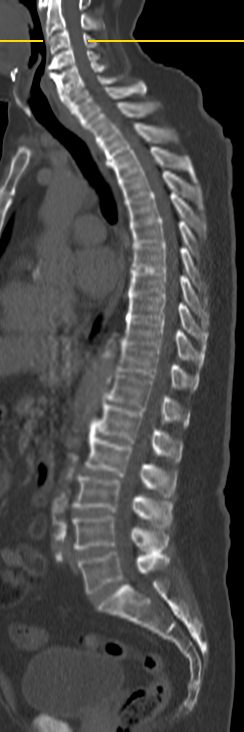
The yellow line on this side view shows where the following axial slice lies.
The line crosses the C3 vertebral body.
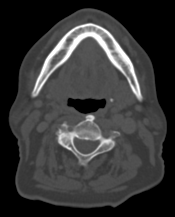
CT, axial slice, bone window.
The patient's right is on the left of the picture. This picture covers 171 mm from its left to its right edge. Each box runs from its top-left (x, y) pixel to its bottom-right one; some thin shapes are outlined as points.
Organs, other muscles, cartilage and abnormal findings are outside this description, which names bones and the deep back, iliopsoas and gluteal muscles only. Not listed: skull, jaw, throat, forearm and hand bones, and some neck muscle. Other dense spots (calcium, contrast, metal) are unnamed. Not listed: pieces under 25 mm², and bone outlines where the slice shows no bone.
Anatomy:
- C3: (56, 115) to (120, 165)